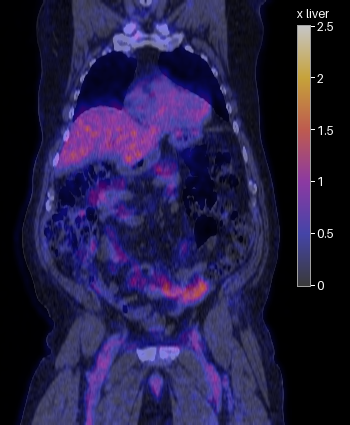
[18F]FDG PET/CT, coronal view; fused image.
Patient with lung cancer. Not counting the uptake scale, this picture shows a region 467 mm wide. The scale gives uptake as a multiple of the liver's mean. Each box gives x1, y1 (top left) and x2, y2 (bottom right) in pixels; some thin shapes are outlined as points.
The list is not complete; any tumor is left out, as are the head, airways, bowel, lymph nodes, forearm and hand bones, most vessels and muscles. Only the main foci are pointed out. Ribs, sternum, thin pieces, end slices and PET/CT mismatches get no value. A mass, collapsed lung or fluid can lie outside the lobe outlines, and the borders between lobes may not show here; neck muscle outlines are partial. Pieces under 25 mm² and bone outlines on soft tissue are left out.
The plane lies in the front part of the trunk.
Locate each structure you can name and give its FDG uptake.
[{"structure": "liver", "location": "x1=55 y1=106 x2=166 y2=177", "uptake": "mean uptake on this slice 0.9 times the whole liver's mean"}, {"structure": "right middle lobe", "location": "x1=74 y1=84 x2=125 y2=118", "uptake": "mean uptake 0.3 times the liver's"}, {"structure": "left upper lobe", "location": "x1=159 y1=47 x2=228 y2=118", "uptake": "mean uptake 0.2 times the liver's"}, {"structure": "right upper lobe", "location": "x1=82 y1=53 x2=135 y2=86", "uptake": "mean uptake 0.2 times the liver's"}, {"structure": "pancreas", "location": "x1=159 y1=166 x2=168 y2=171"}, {"structure": "stomach", "location": "x1=116 y1=147 x2=159 y2=174 and x1=169 y1=131 x2=201 y2=149", "uptake": "mean uptake 0.5 times the liver's"}, {"structure": "myocardium", "location": "x1=169 y1=91 x2=212 y2=127", "uptake": "mean uptake 0.8 times the liver's"}, {"structure": "right atrium", "location": "x1=127 y1=91 x2=138 y2=111"}, {"structure": "left ventricle", "location": "x1=179 y1=97 x2=207 y2=124", "uptake": "mean uptake 0.8 times the liver's"}, {"structure": "right ventricle", "location": "x1=135 y1=81 x2=179 y2=130", "uptake": "mean uptake 0.7 times the liver's"}, {"structure": "left external iliac or femoral artery", "location": "x1=192 y1=328 x2=200 y2=340"}, {"structure": "right external iliac or femoral artery", "location": "outline 112,334 118,334 117,340 115,340 114,343 108,347 104,353 104,358 102,361 98,361 99,356 103,352 104,347 106,346 107,341 109,340 109,337 112,336"}, {"structure": "left external iliac or femoral vein", "location": "x1=191 y1=334 x2=201 y2=358"}, {"structure": "right femoral vein", "location": "x1=104 y1=341 x2=119 y2=365"}, {"structure": "left iliopsoas", "location": "x1=204 y1=300 x2=231 y2=365", "uptake": "mean uptake 0.2 times the liver's"}, {"structure": "right iliopsoas", "location": "x1=81 y1=319 x2=105 y2=355", "uptake": "mean uptake 0.2 times the liver's"}, {"structure": "left pubic bone near the pubic tubercle", "location": "x1=159 y1=347 x2=179 y2=358", "uptake": "mean uptake 0.6 times the liver's"}, {"structure": "right pubic bone", "location": "x1=136 y1=350 x2=155 y2=361", "uptake": "mean uptake 0.4 times the liver's"}, {"structure": "left clavicle", "location": "x1=157 y1=25 x2=168 y2=33"}, {"structure": "right clavicle", "location": "x1=124 y1=25 x2=134 y2=33"}, {"structure": "sternum", "location": "x1=129 y1=31 x2=165 y2=49"}, {"structure": "right ribs", "location": "x1=103 y1=50 x2=110 y2=55 and x1=90 y1=59 x2=94 y2=65 and x1=81 y1=72 x2=86 y2=83 and x1=74 y1=91 x2=78 y2=99 and x1=69 y1=109 x2=73 y2=118 and x1=64 y1=128 x2=68 y2=140 and x1=53 y1=153 x2=58 y2=165"}, {"structure": "left ribs", "location": "x1=186 y1=47 x2=192 y2=52 and x1=202 y1=53 x2=207 y2=61 and x1=212 y1=69 x2=216 y2=77 and x1=220 y1=87 x2=225 y2=93 and x1=226 y1=103 x2=230 y2=111 and x1=233 y1=122 x2=237 y2=133 and x1=243 y1=147 x2=246 y2=161"}]